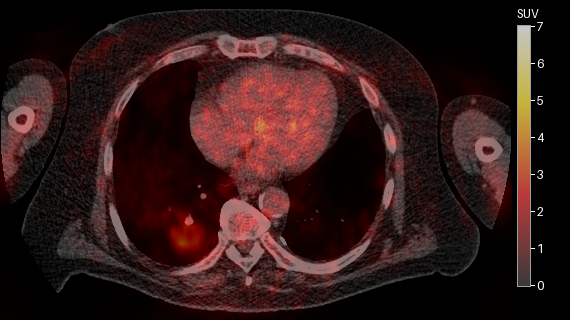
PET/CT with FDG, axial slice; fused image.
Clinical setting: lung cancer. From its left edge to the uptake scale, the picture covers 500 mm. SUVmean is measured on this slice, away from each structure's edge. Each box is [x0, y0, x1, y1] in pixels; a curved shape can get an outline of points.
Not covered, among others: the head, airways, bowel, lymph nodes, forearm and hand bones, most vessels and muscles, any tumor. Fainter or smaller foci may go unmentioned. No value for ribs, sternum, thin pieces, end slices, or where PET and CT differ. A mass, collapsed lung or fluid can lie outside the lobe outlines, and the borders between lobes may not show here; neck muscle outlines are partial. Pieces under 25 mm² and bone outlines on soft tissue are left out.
Thoracic level.
| Structure | Location | Uptake |
|---|---|---|
| left lower lobe | [283, 142, 384, 260] | SUVmean 0.3 |
| right lower lobe | [114, 139, 236, 264] | SUVmean 0.7 |
| right middle lobe | [115, 60, 199, 155] | SUVmean 0.4 |
| left upper lobe | [329, 110, 380, 152] | SUVmean 0.2 |
| myocardium | outline 303,71 319,71 331,80 336,90 337,115 330,141 319,158 310,166 292,170 286,165 305,156 314,147 328,116 329,94 320,80 301,81 291,91 279,115 263,128 259,141 255,138 254,127 275,93 | SUVmean 1.6 |
| left atrium | [240, 144, 285, 176] | SUVmean 1.8 |
| right atrium | [189, 97, 251, 164] | SUVmean 1.6 |
| left ventricle | [260, 79, 328, 164] | SUVmean 2.0 |
| right ventricle | [221, 64, 300, 127] | SUVmean 1.6 |
| aorta | [258, 187, 290, 216] | SUVmean 1.4 |
| left deep back muscles | [254, 262, 294, 286] | SUVmean 0.7 |
| right deep back muscles | [192, 264, 240, 286] | SUVmean 0.8 |
| left humerus | [475, 137, 501, 162] | SUVmean 0.8 |
| right humerus | [8, 106, 34, 132] | SUVmean 1.2 |
| sternum | [229, 40, 262, 57] | - |
| vertebrae (parts of three levels) | [220, 200, 247, 240] and outline 231,200 240,200 259,211 267,219 268,227 263,229 263,224 247,209 235,209 226,206 and [251, 244, 262, 253] and [226, 247, 237, 253] and [228, 253, 260, 270] and [246, 276, 251, 284] | - |
| right ribs | [115, 82, 136, 116] and [104, 145, 111, 175] and [111, 207, 130, 250] and outline 219,233 225,239 225,247 216,260 205,268 193,272 187,270 180,272 207,258 219,243 | - |
| left ribs | [318, 53, 342, 70] and [360, 79, 377, 106] and [385, 125, 394, 153] and [383, 180, 393, 209] and outline 268,235 291,256 315,265 336,261 368,243 345,266 333,272 315,273 279,265 264,245 | - |